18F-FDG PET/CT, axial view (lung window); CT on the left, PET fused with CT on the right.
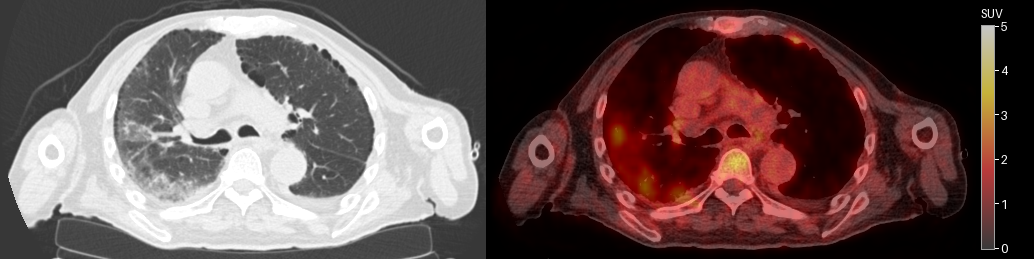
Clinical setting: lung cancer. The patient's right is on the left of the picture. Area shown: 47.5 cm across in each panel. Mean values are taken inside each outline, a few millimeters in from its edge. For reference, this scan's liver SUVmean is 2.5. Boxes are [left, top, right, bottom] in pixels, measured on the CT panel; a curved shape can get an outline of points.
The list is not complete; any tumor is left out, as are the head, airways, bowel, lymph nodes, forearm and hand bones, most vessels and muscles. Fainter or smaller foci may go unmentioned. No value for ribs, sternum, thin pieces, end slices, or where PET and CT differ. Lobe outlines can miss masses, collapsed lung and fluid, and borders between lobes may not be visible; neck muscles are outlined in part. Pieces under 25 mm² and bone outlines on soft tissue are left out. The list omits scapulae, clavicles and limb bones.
Chest.
Left lower lobe [287, 147, 364, 206]: SUVmean about 0.6, well below the liver. The right lower lobe is at [126, 149, 227, 203], SUVmean about 1.0, below the liver. Left upper lobe [236, 35, 373, 162]: SUVmean about 0.4, well below the liver. Right upper lobe, [114, 29, 222, 171], SUVmean about 0.7, well below the liver. Aorta, [188, 61, 230, 98] and [270, 144, 306, 183], SUVmean about 1.7, below the liver. Pulmonary artery, [230, 87, 278, 122] and [194, 124, 207, 134], SUVmean about 1.8, below the liver. Left deep back muscles, [248, 203, 282, 228], SUVmean about 1.0. Right deep back muscles, [202, 203, 238, 225], SUVmean about 0.9. Sternum at [220, 16, 258, 33]. The vertebrae (parts of two levels) are at [225, 149, 262, 183] and [227, 189, 236, 194] and [225, 192, 261, 212], SUVmean about 2.6. Right ribs at [106, 95, 116, 117] and [105, 138, 115, 157] and [111, 166, 124, 183] and outline 222,180 226,185 224,190 204,211 181,217 165,217 162,214 173,207 189,206 203,199 and [128, 192, 144, 208]. Left ribs at [364, 89, 375, 109] and [374, 135, 384, 154] and [364, 166, 376, 183] and outline 263,182 278,198 307,210 316,217 307,219 279,213 262,191 and [337, 195, 358, 214].